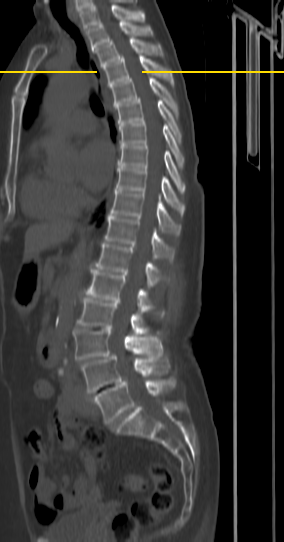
Sagittal CT along the spine; the yellow line, broken over the vertebra, marks the level of the next picture.
The line runs through the body of T4.
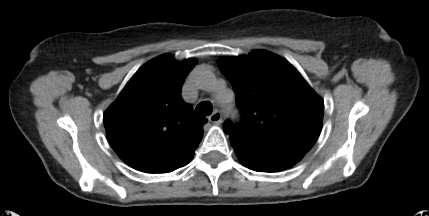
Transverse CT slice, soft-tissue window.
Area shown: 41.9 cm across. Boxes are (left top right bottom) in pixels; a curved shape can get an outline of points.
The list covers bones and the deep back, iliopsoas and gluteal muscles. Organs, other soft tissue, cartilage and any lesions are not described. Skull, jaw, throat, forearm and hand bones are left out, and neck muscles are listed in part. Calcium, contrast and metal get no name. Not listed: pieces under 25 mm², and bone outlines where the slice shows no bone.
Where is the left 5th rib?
Outline 230,152 231,158 237,164 254,172 279,173 297,168 300,170 294,176 281,181 251,179 232,165.
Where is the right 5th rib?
Outline 199,150 195,166 176,179 144,182 130,177 118,166 120,164 148,174 169,173 189,164.
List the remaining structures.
Left scapula: outline 359,100 367,105 368,110 354,124 354,169 345,174 346,160 340,156 305,185 307,178 345,141 350,110
T4 vertebra: (201 127 228 154) and outline 228,163 229,168 217,177 216,192 214,193 210,178 197,166 198,164 207,165 215,169 219,165
Sternum: (186 44 238 56)
Left deep back muscles: (219 173 247 192)
Right 2nd rib: (118 66 138 93)
Left 4th rib: (316 125 329 152)
Right 3rd rib: (95 112 102 128)
Part of T5: (184 172 192 178)
Left 2nd rib: (287 58 310 85)
Right deep back muscles: (182 173 209 192)
Left 3rd rib: (324 97 332 114)
Right scapula: outline 65,114 77,128 77,143 83,156 101,174 121,186 125,191 123,196 101,180 96,180 89,190 81,187 82,169 73,150 72,137 57,122
Right 4th rib: (97 135 109 155)